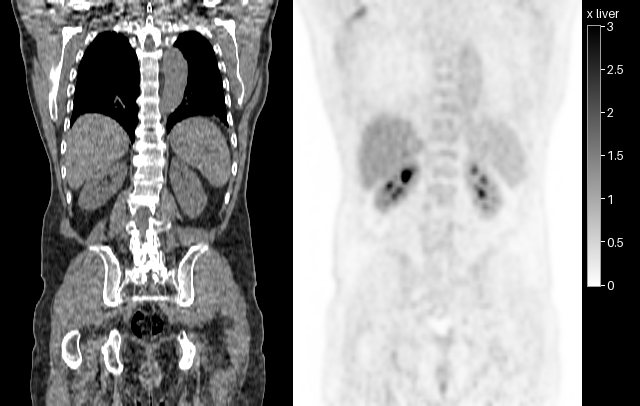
FDG PET/CT, coronal view; left: CT; right: PET, darker meaning more uptake.
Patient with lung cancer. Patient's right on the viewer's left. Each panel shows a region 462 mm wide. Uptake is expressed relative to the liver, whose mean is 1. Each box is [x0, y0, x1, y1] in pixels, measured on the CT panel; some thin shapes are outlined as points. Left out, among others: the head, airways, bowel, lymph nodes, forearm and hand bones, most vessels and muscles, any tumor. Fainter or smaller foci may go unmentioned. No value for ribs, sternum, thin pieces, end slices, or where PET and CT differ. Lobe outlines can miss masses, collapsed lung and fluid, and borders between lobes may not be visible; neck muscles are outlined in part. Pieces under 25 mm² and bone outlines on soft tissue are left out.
The plane lies in the back part of the trunk.
[{"structure": "left kidney", "location": "[170, 159, 206, 218]", "uptake": "mean uptake 1.1 times the liver's"}, {"structure": "right kidney", "location": "[78, 162, 127, 211]", "uptake": "mean uptake 1.5 times the liver's"}, {"structure": "liver", "location": "[66, 112, 128, 190]", "uptake": "here 1.1 times the whole liver's mean"}, {"structure": "left lower lobe", "location": "[167, 50, 227, 133]", "uptake": "mean uptake 0.3 times the liver's"}, {"structure": "right lower lobe", "location": "[70, 59, 139, 143]", "uptake": "mean uptake 0.3 times the liver's"}, {"structure": "left upper lobe", "location": "[175, 31, 215, 58]", "uptake": "mean uptake 0.3 times the liver's"}, {"structure": "right upper lobe", "location": "[77, 31, 136, 80]", "uptake": "mean uptake 0.2 times the liver's"}, {"structure": "spleen", "location": "[170, 119, 231, 186]", "uptake": "mean uptake 0.7 times the liver's"}, {"structure": "aorta", "location": "[162, 47, 187, 115]", "uptake": "mean uptake 0.7 times the liver's"}, {"structure": "left deep back muscles", "location": "[154, 0, 171, 24]", "uptake": "mean uptake 0.4 times the liver's"}, {"structure": "right deep back muscles", "location": "[127, 0, 145, 27]", "uptake": "mean uptake 0.4 times the liver's"}, {"structure": "left gluteus maximus", "location": "[211, 306, 248, 405]", "uptake": "mean uptake 0.2 times the liver's"}, {"structure": "left gluteus medius", "location": "[195, 253, 238, 321]", "uptake": "mean uptake 0.2 times the liver's"}, {"structure": "right gluteus medius", "location": "[55, 250, 101, 333]", "uptake": "mean uptake 0.3 times the liver's"}, {"structure": "left psoas", "location": "[162, 191, 177, 218]", "uptake": "mean uptake 0.3 times the liver's"}, {"structure": "right psoas", "location": "[110, 191, 128, 233]", "uptake": "mean uptake 0.3 times the liver's"}, {"structure": "left ilium", "location": "[178, 244, 208, 305]", "uptake": "mean uptake 0.5 times the liver's"}, {"structure": "left hip bone", "location": "[179, 331, 194, 371]", "uptake": "mean uptake 0.2 times the liver's"}, {"structure": "right ilium", "location": "[90, 247, 120, 305]", "uptake": "mean uptake 0.5 times the liver's"}, {"structure": "right hip bone", "location": "[102, 331, 122, 374]", "uptake": "mean uptake 0.3 times the liver's"}, {"structure": "sacrum", "location": "[118, 269, 163, 302] and [153, 272, 179, 302]", "uptake": "mean uptake 0.3 times the liver's"}, {"structure": "left clavicle", "location": "[204, 0, 221, 5]"}, {"structure": "right clavicle", "location": "[62, 0, 88, 8]", "uptake": "mean uptake 0.5 times the liver's"}, {"structure": "right femur", "location": "[61, 331, 81, 368]", "uptake": "mean uptake 0.2 times the liver's"}, {"structure": "left humerus", "location": "[242, 0, 246, 5]"}, {"structure": "right humerus", "location": "[50, 9, 54, 15]"}, {"structure": "left scapula", "location": "outline 215,19 221,19 222,22 225,19 233,19 235,22 238,74 243,84 241,102 239,102 239,97 242,93 242,87 237,77 236,47 233,43 233,37 230,36 225,27 218,27", "uptake": "mean uptake 0.3 times the liver's"}, {"structure": "right scapula", "location": "outline 64,25 68,25 69,28 81,28 81,30 78,30 74,36 70,37 63,50 58,90 55,97 56,118 53,121 49,105 50,72 52,66 59,65 62,52 62,28 and [48, 0, 61, 5]", "uptake": "mean uptake 0.4 times the liver's"}, {"structure": "vertebrae (parts of 17 levels)", "location": "[147, 3, 151, 11] and [146, 16, 152, 27] and [130, 22, 169, 36] and [139, 37, 152, 55] and [154, 37, 159, 46] and [140, 53, 158, 71] and [140, 69, 157, 83] and [140, 84, 158, 99] and [140, 100, 158, 115] and [139, 116, 160, 127] and [139, 131, 162, 146] and [138, 147, 163, 161] and [135, 162, 162, 180] and [130, 181, 161, 202] and [128, 200, 154, 214] and [146, 219, 169, 246] and outline 128,222 134,222 134,227 137,231 139,249 136,243 135,234 128,233 128,231 126,230 and [130, 231, 159, 264] and [133, 253, 138, 264] and [136, 253, 164, 274]", "uptake": "mean uptake 0.6 times the liver's"}, {"structure": "right ribs", "location": "[113, 22, 129, 30] and [86, 31, 94, 43] and [130, 37, 136, 43] and [76, 50, 82, 61] and [136, 50, 139, 58] and [70, 69, 75, 80] and [67, 84, 73, 96] and [67, 100, 71, 111] and [64, 119, 69, 130] and [61, 141, 65, 152] and [61, 166, 65, 177] and [67, 191, 69, 202]"}, {"structure": "left ribs", "location": "[172, 22, 186, 30] and [198, 28, 210, 36] and [164, 37, 174, 43] and [214, 47, 221, 55] and [158, 50, 164, 58] and [219, 62, 225, 71] and [223, 78, 228, 90] and [225, 97, 229, 105] and [228, 112, 232, 124] and [232, 134, 236, 146] and [232, 162, 236, 174] and [225, 194, 229, 202]"}]
On PET there is increased uptake at [180, 169, 182, 171] and [186, 191, 191, 196], in or next to the left kidney (brightest of these: peak uptake 2.7 times the liver's mean). On PET there is increased uptake at [94, 181, 99, 190], [100, 187, 108, 199] and [108, 169, 119, 183], in or next to the right kidney (brightest of these: peak over 3 x liver, where the scale ends).